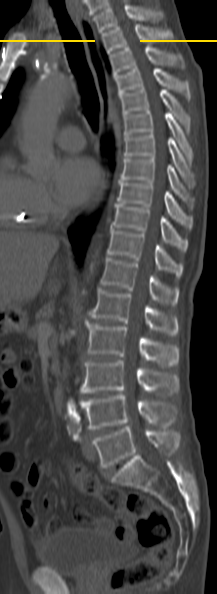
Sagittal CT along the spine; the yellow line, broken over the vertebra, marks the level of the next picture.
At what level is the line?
Level: T2.
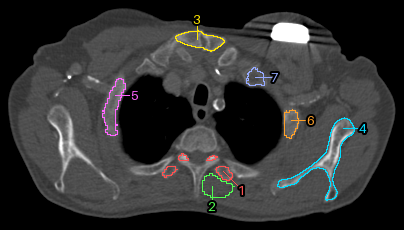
CT, axial slice, bone window.
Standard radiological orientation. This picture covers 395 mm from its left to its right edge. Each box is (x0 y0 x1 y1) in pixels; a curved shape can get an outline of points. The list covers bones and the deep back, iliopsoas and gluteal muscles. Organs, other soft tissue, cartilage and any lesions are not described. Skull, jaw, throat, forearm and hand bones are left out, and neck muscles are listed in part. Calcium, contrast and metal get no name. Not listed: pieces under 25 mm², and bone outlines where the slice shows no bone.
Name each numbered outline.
1: T3 vertebra
2: left deep back muscles
3: sternum
4: left scapula
5: right 2nd rib
6: left 2nd rib
7: left 1st rib
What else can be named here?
T2 vertebra: (179 126 215 151) and outline 216,158 217,162 209,166 201,175 198,194 195,195 192,170 179,161 188,161 200,166 206,161 212,161
Left 3rd rib: (227 161 257 177)
Right 1st rib: (136 58 160 74)
Right 3rd rib: (130 157 172 174)
Left clavicle: (218 46 239 65)
Right clavicle: (175 46 191 61)
Right scapula: outline 55,104 68,109 80,148 116,187 113,188 78,157 69,162 64,172 63,189 56,187 61,169 57,132 47,120 47,114
Right deep back muscles: (158 169 191 194)